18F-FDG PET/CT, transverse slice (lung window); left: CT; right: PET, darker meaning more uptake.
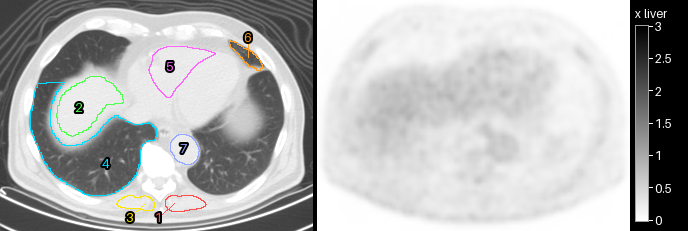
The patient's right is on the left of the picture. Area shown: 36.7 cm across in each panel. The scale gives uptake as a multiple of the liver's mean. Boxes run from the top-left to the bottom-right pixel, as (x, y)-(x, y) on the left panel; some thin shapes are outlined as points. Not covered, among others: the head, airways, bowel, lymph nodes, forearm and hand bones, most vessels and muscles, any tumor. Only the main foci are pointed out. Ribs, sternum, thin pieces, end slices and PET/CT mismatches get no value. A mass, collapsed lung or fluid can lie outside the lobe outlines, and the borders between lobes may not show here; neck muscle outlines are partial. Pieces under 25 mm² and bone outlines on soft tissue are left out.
Level of the lung bases and upper abdomen.
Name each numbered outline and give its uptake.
1: left deep back muscles, mean uptake 0.3 times the liver's
2: liver
3: right deep back muscles, mean uptake 0.3 times the liver's
4: right lower lobe, mean uptake 0.3 times the liver's
5: right ventricle, mean uptake 0.6 times the liver's
6: left upper lobe
7: aorta, mean uptake 0.6 times the liver's
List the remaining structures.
Left lower lobe: (187, 69)-(283, 194); mean uptake 0.2 times the liver's
Right middle lobe: (38, 30)-(129, 82); mean uptake 0.1 times the liver's
Myocardium: outline (216, 54) (228, 54) (237, 60) (240, 67) (239, 81) (215, 114) (202, 122) (188, 122) (175, 112) (172, 96) (199, 63); mean uptake 0.6 times the liver's
Right atrium: (127, 64)-(166, 114); mean uptake 0.6 times the liver's
Left ventricle: (181, 59)-(234, 113); mean uptake 0.5 times the liver's
Inferior vena cava: (126, 104)-(152, 122)
Vertebrae (parts of two levels): (142, 148)-(174, 176) and (144, 180)-(152, 186) and (165, 181)-(173, 186) and (142, 185)-(174, 200)
Right ribs: (40, 47)-(58, 66) and (25, 90)-(32, 114) and (27, 136)-(39, 161) and outline (61, 185) (91, 199) (100, 201) (95, 204) (89, 204) (75, 199) (67, 194) (60, 187)
Left ribs: (257, 50)-(274, 69) and (281, 87)-(289, 111) and (275, 132)-(285, 156) and outline (261, 177) (264, 178) (263, 181) (252, 192) (235, 201) (226, 201)